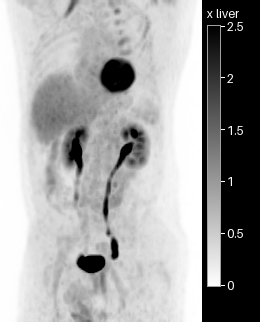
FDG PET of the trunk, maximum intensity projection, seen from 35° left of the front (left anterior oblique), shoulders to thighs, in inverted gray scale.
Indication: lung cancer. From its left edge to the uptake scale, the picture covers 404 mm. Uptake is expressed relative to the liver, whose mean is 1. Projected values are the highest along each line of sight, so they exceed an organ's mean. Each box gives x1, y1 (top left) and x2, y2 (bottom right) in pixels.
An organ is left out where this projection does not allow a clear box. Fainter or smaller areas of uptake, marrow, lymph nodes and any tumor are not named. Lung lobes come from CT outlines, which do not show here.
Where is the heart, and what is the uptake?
At x1=69 y1=54 x2=135 y2=100; peak above 2.5 times the liver's mean, the top of the scale.
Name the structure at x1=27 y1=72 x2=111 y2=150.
Liver, projected value about 1.1 x the liver's mean.
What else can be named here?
Urinary bladder: x1=74 y1=254 x2=106 y2=275; peak above 2.5 times the liver's mean, the top of the scale
Left kidney: x1=115 y1=121 x2=150 y2=172; peak above 2.5 times the liver's mean, the top of the scale
Right kidney: x1=58 y1=124 x2=92 y2=180; peak above 2.5 times the liver's mean, the top of the scale
Focal uptake in the lower neck or upper chest, right of the midline, at x1=67 y1=0 x2=77 y2=12: peak uptake 1.7 times the liver's mean.
Further increased uptake at x1=110 y1=239 x2=118 y2=260 and x1=101 y1=196 x2=108 y2=217 (highest among them: peak above 2.5 times the liver's mean, the top of the scale) lies outside the named organs, though on this projection it may overlap them.